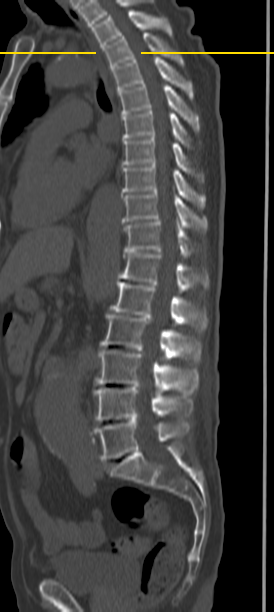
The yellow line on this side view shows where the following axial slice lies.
Level: T4.
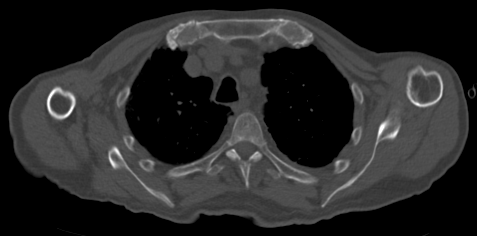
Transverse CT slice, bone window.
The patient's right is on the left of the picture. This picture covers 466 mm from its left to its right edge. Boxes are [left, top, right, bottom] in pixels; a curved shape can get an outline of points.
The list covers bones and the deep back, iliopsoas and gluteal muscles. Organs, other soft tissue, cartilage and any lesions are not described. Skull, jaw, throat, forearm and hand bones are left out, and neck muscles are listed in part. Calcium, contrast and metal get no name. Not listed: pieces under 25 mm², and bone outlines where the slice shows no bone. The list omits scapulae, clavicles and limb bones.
Labeled structures:
T4 vertebra: [230, 111, 263, 144] and [239, 160, 250, 186] and [227, 154, 235, 159]
Part of T5: [207, 164, 223, 175] and [227, 150, 239, 158] and [250, 151, 261, 158] and [268, 170, 279, 176]
Left 1st rib: [284, 20, 314, 47]
Left 2nd rib: [351, 84, 363, 103]
Left 3rd rib: [351, 127, 361, 144]
Left 4th rib: [334, 160, 349, 172]
Left 5th rib: outline 264,142 281,161 304,171 316,181 304,183 283,175 262,152
Right 1st rib: [165, 24, 191, 49]
Right 2nd rib: [117, 87, 129, 107]
Right 3rd rib: [123, 136, 133, 150]
Right 4th rib: [139, 159, 153, 170]
Right 5th rib: outline 227,141 226,149 205,170 193,170 184,175 168,173 174,168 203,159
Sternum: [203, 19, 275, 42]
Left deep back muscles: [251, 165, 281, 189]
Right deep back muscles: [208, 165, 239, 187]